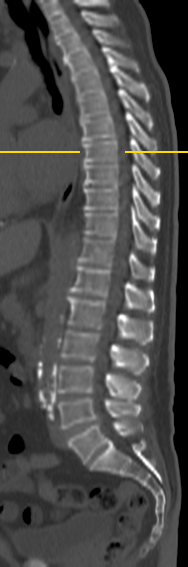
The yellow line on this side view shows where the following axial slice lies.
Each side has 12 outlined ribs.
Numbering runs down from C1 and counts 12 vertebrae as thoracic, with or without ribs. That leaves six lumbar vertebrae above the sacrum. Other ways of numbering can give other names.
Level: T8.
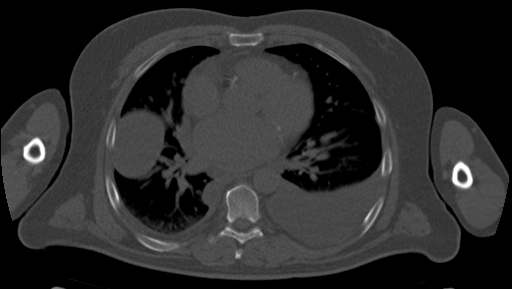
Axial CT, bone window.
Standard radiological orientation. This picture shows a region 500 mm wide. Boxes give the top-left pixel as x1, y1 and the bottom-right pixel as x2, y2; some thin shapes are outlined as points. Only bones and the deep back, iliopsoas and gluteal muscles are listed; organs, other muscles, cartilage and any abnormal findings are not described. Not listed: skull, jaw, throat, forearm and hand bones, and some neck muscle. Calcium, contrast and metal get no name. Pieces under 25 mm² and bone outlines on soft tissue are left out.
| Structure | Location |
|---|---|
| part of T7 | x1=235 y1=248 x2=242 y2=258 |
| T8 | x1=226 y1=185 x2=259 y2=222 and x1=208 y1=226 x2=262 y2=242 |
| left rib 5 | x1=322 y1=48 x2=350 y2=68 |
| left rib 6 | x1=374 y1=100 x2=385 y2=125 |
| left rib 7 | x1=381 y1=149 x2=391 y2=176 |
| left rib 8 | x1=360 y1=199 x2=382 y2=236 |
| right rib 5 | x1=134 y1=49 x2=163 y2=78 |
| right rib 6 | x1=106 y1=122 x2=114 y2=148 |
| right rib 7 | x1=106 y1=179 x2=119 y2=211 |
| right rib 8 | x1=138 y1=236 x2=179 y2=250 |
| sternum | x1=229 y1=33 x2=261 y2=45 |
| left humerus | x1=452 y1=160 x2=472 y2=189 |
| right humerus | x1=23 y1=137 x2=45 y2=164 |
| left paraspinal muscles | x1=246 y1=240 x2=288 y2=262 |
| right paraspinal muscles | x1=192 y1=239 x2=234 y2=261 |